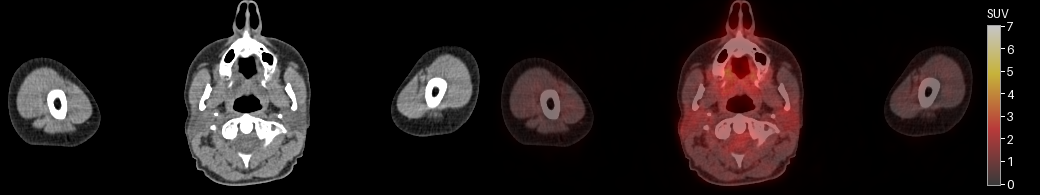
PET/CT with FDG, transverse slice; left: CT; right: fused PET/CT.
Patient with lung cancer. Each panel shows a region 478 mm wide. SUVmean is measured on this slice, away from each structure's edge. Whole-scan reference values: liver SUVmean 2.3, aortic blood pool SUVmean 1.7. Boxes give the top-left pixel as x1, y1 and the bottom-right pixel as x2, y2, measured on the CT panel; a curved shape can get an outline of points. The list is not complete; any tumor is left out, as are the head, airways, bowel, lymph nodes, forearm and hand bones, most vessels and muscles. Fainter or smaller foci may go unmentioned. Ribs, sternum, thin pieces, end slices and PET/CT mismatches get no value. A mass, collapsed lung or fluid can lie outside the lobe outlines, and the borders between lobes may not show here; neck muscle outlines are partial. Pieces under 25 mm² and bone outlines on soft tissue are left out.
Level of the upper cervical spine.
Structures:
Left humerus: x1=425 y1=77 x2=446 y2=107; mean SUV 0.4
Right humerus: x1=47 y1=89 x2=66 y2=119; mean SUV 0.4
Cervical vertebrae (parts of two levels): x1=222 y1=114 x2=286 y2=139 and x1=241 y1=120 x2=252 y2=133 and x1=242 y1=155 x2=249 y2=165; mean SUV 1.4